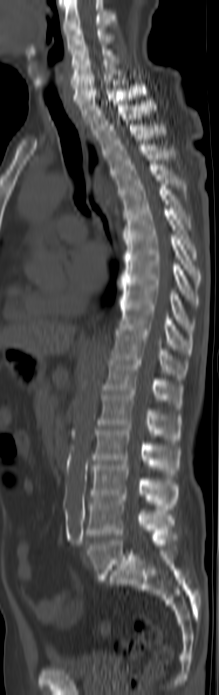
Sagittal CT following the curve of the spine, bone window.
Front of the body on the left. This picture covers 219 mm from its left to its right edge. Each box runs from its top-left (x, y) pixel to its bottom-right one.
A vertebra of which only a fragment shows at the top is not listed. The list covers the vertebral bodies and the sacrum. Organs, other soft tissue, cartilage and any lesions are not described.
Vertebral bodies, top to bottom:
- C2: (63, 0) to (80, 34) (only partly shown)
- C3: (67, 30) to (83, 46)
- C4: (73, 48) to (88, 64)
- C5: (74, 65) to (90, 79)
- C6: (74, 80) to (93, 99)
- C7: (80, 95) to (95, 111)
- T1: (89, 114) to (107, 130)
- T2: (98, 130) to (118, 149)
- T3: (108, 149) to (129, 169)
- T4: (116, 168) to (138, 189)
- T5: (121, 190) to (147, 209)
- T6: (124, 210) to (154, 234)
- T7: (128, 235) to (157, 254)
- T8: (125, 255) to (158, 279)
- T9: (124, 280) to (157, 304)
- T10: (119, 305) to (152, 334)
- T11: (112, 335) to (145, 364)
- T12: (104, 365) to (137, 394)
- L1: (101, 395) to (133, 424)
- L2: (95, 430) to (129, 459)
- L3: (94, 465) to (128, 494)
- L4: (88, 505) to (123, 534)
- L5: (89, 540) to (122, 576)
- Sacrum and coccyx: (110, 550) to (199, 684)